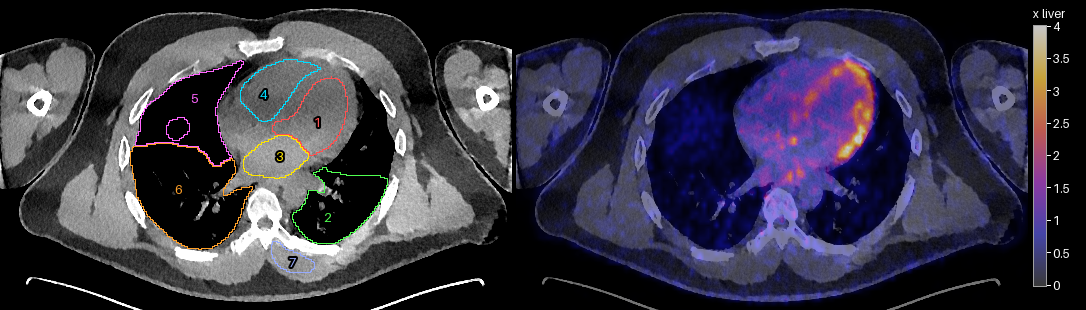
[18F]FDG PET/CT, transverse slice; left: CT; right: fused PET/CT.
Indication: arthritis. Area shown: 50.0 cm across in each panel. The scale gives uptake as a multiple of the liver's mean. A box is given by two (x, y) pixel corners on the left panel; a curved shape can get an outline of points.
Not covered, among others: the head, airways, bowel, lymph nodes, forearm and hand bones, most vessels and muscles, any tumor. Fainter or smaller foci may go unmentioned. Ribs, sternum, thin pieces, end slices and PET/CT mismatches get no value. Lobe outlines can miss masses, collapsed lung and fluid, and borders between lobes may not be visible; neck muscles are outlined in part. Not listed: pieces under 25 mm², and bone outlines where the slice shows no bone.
Thoracic level.
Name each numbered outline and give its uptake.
1: left ventricle, about 1.2 x liver
2: lower lobe of the left lung, about 0.3 x liver
3: left atrium, about 1.1 x liver
4: right ventricle, about 1.0 x liver
5: middle lobe of the right lung, about 0.3 x liver
6: lower lobe of the right lung, about 0.4 x liver
7: left paraspinal muscles, about 0.3 x liver
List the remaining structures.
Upper lobe of the left lung: (327, 81)-(393, 177); about 0.3 x liver
Heart muscle: outline (321, 69) (342, 70) (351, 79) (356, 93) (356, 121) (350, 137) (336, 155) (315, 161) (311, 156) (328, 149) (345, 124) (348, 96) (343, 82) (331, 75) (320, 78) (311, 84) (293, 114) (274, 119) (298, 84); about 2.5 x liver
Right atrium: (218, 102)-(259, 152); about 1.0 x liver
Aorta: (282, 183)-(306, 206); about 0.8 x liver
Right paraspinal muscles: (214, 242)-(262, 277); about 0.2 x liver
Left humerus: (476, 86)-(499, 110); about 0.3 x liver
Right humerus: (26, 89)-(51, 116); about 0.3 x liver
Sternum: (242, 38)-(280, 56)
Vertebrae (parts of two levels): (235, 189)-(294, 251) and (262, 240)-(269, 248); about 0.9 x liver
Right ribs: (169, 70)-(183, 83) and (129, 90)-(150, 124) and (120, 138)-(128, 171) and (126, 193)-(145, 228) and (230, 240)-(235, 250) and (178, 249)-(222, 260)
Left ribs: (343, 59)-(359, 72) and (381, 92)-(394, 117) and (395, 132)-(405, 155) and outline (394, 179) (396, 179) (396, 192) (393, 200) (385, 214) (374, 225) (380, 214) (383, 196) and outline (288, 229) (299, 238) (312, 244) (333, 246) (336, 249) (331, 254) (303, 251) (296, 247)